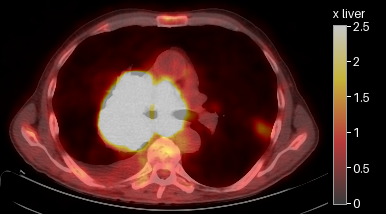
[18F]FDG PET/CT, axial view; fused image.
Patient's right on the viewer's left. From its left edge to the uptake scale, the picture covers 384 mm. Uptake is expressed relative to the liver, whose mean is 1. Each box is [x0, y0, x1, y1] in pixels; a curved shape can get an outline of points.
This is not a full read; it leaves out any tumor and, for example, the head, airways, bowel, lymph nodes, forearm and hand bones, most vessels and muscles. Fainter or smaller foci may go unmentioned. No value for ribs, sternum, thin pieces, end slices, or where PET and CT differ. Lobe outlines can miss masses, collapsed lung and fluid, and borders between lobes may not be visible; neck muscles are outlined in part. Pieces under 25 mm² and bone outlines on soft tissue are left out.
Thoracic level.
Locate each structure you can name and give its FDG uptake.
| Structure | Location | Uptake |
|---|---|---|
| left lower lobe | [182, 123, 268, 186] | mean uptake 0.3 times the liver's |
| right lower lobe | [58, 116, 135, 164] | mean uptake 0.3 times the liver's |
| left upper lobe | [173, 26, 276, 139] | mean uptake 0.2 times the liver's outside the focus |
| right upper lobe | [53, 26, 178, 124] | mean uptake 0.3 times the liver's |
| aorta | [156, 50, 185, 80] and [176, 127, 201, 153] | mean uptake 0.8 times the liver's |
| pulmonary artery | [183, 74, 216, 126] | mean uptake 0.7 times the liver's |
| left deep back muscles | [165, 186, 192, 200] | mean uptake 0.7 times the liver's |
| right deep back muscles | [131, 184, 156, 198] | - |
| left scapula | outline 302,134 305,135 305,138 297,148 284,151 277,158 271,169 258,175 259,172 266,169 272,163 281,151 | - |
| right scapula | outline 23,128 33,133 52,158 70,171 60,168 42,147 31,145 22,134 | - |
| sternum | [156, 16, 187, 27] | - |
| vertebrae (parts of two levels) | [148, 138, 173, 162] and outline 163,146 176,151 174,173 192,188 191,191 185,191 174,183 153,181 138,188 133,187 135,182 148,176 156,163 162,160 163,153 160,150 and [157, 184, 164, 196] | - |
| right ribs | [59, 47, 73, 64] and [48, 80, 55, 97] and [50, 115, 57, 137] and outline 66,155 95,184 102,187 90,185 80,179 66,163 64,159 and [123, 164, 150, 183] | - |
| left ribs | [264, 52, 277, 71] and [277, 91, 283, 107] and [271, 120, 280, 142] and outline 259,160 261,165 246,184 236,190 222,191 241,179 and outline 179,165 191,179 219,191 202,190 188,183 187,179 178,174 177,167 | - |
An area of increased uptake lies in the chest, right of the midline, next to the right upper lobe and the right lower lobe, covering [97, 71, 190, 152]; peak over 2.5 x liver, where the scale ends. Focal uptake at the edge of the left upper lobe, at [259, 127, 264, 131]: peak uptake 1.5 times the liver's mean.